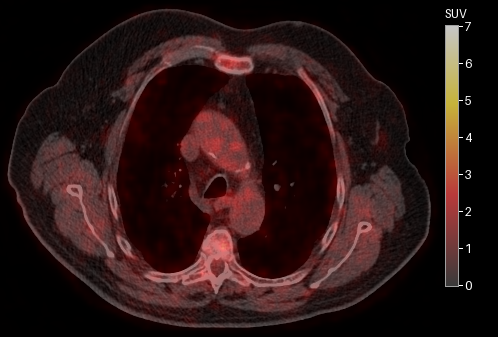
PET/CT with FDG, axial slice; fused image.
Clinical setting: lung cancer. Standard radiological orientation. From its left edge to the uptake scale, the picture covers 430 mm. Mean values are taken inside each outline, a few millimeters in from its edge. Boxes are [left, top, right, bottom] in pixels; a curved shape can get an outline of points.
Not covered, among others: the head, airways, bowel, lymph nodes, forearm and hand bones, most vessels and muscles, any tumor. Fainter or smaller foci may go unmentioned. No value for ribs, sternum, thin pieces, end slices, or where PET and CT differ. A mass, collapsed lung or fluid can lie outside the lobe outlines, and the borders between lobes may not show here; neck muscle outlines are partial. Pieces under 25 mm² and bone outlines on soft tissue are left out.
Chest.
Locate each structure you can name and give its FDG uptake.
The lower lobe of the left lung is at [238, 222, 313, 277], mean SUV 0.5. The lower lobe of the right lung is at [144, 218, 208, 271], mean SUV 0.6. Upper lobe of the left lung [248, 75, 334, 240]: mean SUV 0.4. Upper lobe of the right lung, [118, 67, 225, 252], mean SUV 0.5. Aorta [194, 112, 247, 171] and [229, 184, 265, 235]: mean SUV 1.4. Left paraspinal muscles [221, 281, 254, 298]: mean SUV 0.9. Right paraspinal muscles, [177, 281, 211, 298], mean SUV 0.8. The left scapula is at outline 360,222 369,223 370,229 358,236 350,254 317,286 313,287 312,284 322,278 347,254 354,242. Right scapula: outline 73,184 81,187 82,202 87,218 112,256 107,253 86,222 79,199 67,191 67,187. Sternum: [216, 54, 252, 74]. Vertebrae (parts of two levels), [203, 230, 231, 258] and outline 209,256 217,258 212,257 210,261 210,271 215,278 224,271 227,264 232,273 247,281 247,285 241,285 230,277 220,280 201,278 196,282 183,283 186,276 200,272 206,266 and [211, 281, 222, 292], mean SUV 2.0. Right ribs: [126, 69, 162, 118] and [109, 187, 117, 220] and [117, 236, 133, 257] and outline 201,256 201,266 176,282 164,282 146,277 147,273 151,272 183,271 196,263. The left ribs are at outline 300,73 307,76 316,87 330,118 334,138 329,131 323,110 314,92 and [337, 176, 344, 208] and [320, 222, 336, 252] and outline 233,257 241,268 259,278 282,278 298,272 305,274 296,282 285,285 258,285 249,282 231,267.